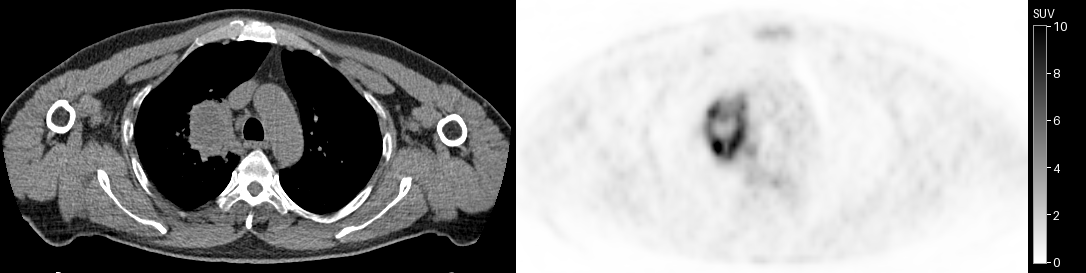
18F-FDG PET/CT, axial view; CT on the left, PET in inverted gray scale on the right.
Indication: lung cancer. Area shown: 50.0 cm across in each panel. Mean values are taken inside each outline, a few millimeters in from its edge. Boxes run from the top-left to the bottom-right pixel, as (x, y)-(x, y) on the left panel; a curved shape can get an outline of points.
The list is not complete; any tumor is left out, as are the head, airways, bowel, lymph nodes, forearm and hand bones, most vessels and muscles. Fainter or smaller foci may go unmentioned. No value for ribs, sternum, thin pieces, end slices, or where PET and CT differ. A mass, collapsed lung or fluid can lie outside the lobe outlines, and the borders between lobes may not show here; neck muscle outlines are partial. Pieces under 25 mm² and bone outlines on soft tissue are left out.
Chest.
The left lower lobe is at (280, 168)-(354, 213), SUVmean 0.6. Left upper lobe (281, 51)-(380, 193): SUVmean 0.4. The right upper lobe is at (135, 41)-(268, 207), SUVmean 0.6. Aorta (254, 85)-(303, 165): SUVmean 1.2. Left deep back muscles, (257, 205)-(290, 233), SUVmean 0.7. Right deep back muscles (214, 202)-(247, 230): SUVmean 0.9. Left humerus, (437, 114)-(466, 145), SUVmean 0.9. Right humerus (47, 100)-(74, 132): SUVmean 1.0. The left scapula is at outline (404, 177) (410, 178) (410, 185) (399, 200) (366, 225) (343, 236) (337, 236) (345, 227) (361, 225) (382, 211) (399, 193). Right scapula: outline (99, 170) (105, 172) (111, 192) (126, 210) (138, 217) (158, 222) (165, 231) (161, 232) (153, 225) (143, 223) (126, 212) (101, 186) (98, 179). The sternum is at (238, 21)-(276, 42). The vertebrae (parts of two levels) are at (238, 151)-(271, 170) and outline (240, 172) (257, 177) (270, 174) (270, 188) (287, 211) (280, 213) (268, 201) (251, 204) (242, 197) (223, 210) (221, 202) (240, 185) and (246, 212)-(253, 227), SUVmean 1.6. Right ribs: (181, 48)-(191, 59) and (134, 86)-(150, 105) and (124, 121)-(133, 144) and (132, 160)-(151, 194) and (218, 172)-(237, 202). The left ribs are at (365, 94)-(385, 117) and (383, 134)-(390, 160) and outline (276, 175) (282, 190) (297, 206) (323, 218) (333, 217) (361, 192) (370, 190) (354, 210) (334, 221) (320, 222) (288, 208) (273, 187).
An area of increased uptake lies in the right lung field, in or next to the right upper lobe, covering (186, 92)-(241, 164); peak above SUV 10, the top of the scale.